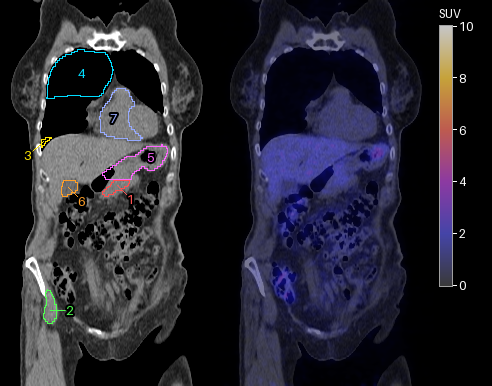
FDG PET/CT, coronal reformat; CT on the left, PET fused with CT on the right.
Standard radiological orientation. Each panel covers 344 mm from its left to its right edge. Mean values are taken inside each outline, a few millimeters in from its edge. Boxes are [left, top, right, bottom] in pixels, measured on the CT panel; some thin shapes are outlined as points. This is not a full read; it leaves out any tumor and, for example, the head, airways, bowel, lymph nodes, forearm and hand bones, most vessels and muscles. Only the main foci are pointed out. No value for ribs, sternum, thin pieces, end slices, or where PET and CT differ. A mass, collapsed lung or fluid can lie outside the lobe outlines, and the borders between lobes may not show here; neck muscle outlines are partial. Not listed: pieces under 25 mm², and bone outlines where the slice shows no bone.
The plane lies in the front part of the trunk.
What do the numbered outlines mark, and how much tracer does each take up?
1: pancreas, SUVmean about 1.3, below the liver
2: right iliopsoas, SUVmean about 0.6
3: right lower lobe
4: right upper lobe, SUVmean about 0.3, well below the liver
5: stomach, SUVmean about 1.6, similar to the liver
6: gallbladder, SUVmean about 1.3, below the liver
7: right ventricle, SUVmean about 1.0, below the liver
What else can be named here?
Liver: [43, 133, 143, 205]; SUVmean about 1.8
Right middle lobe: [41, 96, 95, 138]; SUVmean about 0.3, well below the liver
Left upper lobe: [112, 51, 162, 111]; SUVmean about 0.3, well below the liver
Myocardium: [129, 105, 158, 136]
Right atrium: [88, 101, 95, 110] and [90, 116, 93, 121]
Left ventricle: [136, 111, 154, 132]; SUVmean about 1.0, below the liver
Right gluteus minimus: [31, 274, 37, 291]
Right ilium: outline 29,257 33,257 36,260 40,278 42,279 44,295 41,293 35,275 26,265 26,260; SUVmean about 0.9
Right pubic bone near the pubic tubercle: [90, 330, 99, 333]
Sternum: [90, 32, 121, 50]
Right ribs: [66, 49, 73, 51] and [51, 58, 56, 63] and [43, 75, 47, 83] and [41, 101, 44, 110] and [38, 122, 42, 128] and [37, 144, 40, 155] and [41, 171, 48, 179]
Left ribs: [136, 51, 143, 55] and [153, 64, 158, 72] and [161, 84, 164, 93] and [163, 107, 166, 117] and [167, 124, 172, 134] and [171, 146, 174, 158]